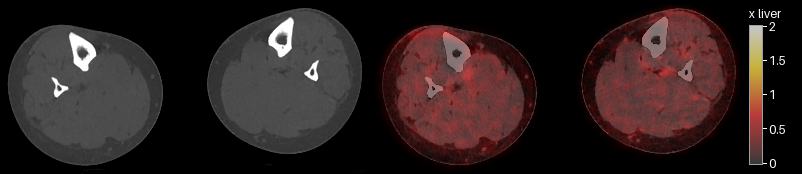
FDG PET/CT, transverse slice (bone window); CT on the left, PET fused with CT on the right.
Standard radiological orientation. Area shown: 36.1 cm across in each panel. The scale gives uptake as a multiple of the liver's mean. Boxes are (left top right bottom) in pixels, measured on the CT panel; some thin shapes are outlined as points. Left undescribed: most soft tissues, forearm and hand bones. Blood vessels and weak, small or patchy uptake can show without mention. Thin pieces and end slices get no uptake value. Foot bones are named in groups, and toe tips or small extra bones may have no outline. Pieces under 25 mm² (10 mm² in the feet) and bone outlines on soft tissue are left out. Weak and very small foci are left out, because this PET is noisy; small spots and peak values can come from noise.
Lower legs.
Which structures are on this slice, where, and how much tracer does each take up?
Outlined structures:
- Left fibula: (304 60 319 81)
- Right fibula: (51 77 67 98)
- Left tibia: (269 16 294 58); mean uptake 0.1 times the liver's
- Right tibia: (68 31 96 72); mean uptake 0.1 times the liver's